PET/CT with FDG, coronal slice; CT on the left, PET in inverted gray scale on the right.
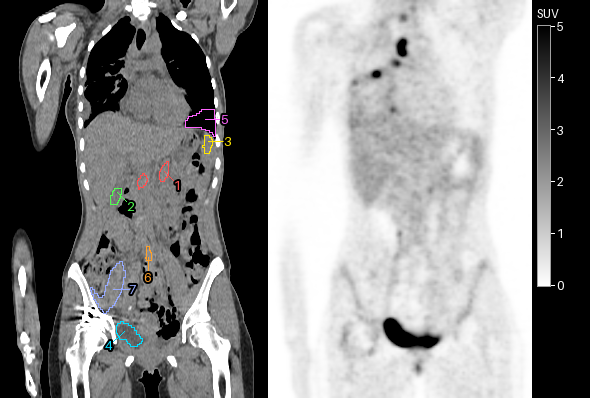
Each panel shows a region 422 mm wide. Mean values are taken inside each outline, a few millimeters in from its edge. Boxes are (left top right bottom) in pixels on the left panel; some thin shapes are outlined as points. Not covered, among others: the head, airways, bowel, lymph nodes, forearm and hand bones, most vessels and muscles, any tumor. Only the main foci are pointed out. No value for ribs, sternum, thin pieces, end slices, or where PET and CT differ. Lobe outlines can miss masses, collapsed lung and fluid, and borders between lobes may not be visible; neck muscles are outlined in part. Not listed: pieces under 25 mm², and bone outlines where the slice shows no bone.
The plane lies in the middle of the trunk.
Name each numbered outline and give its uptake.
1: pancreas, mean SUV 1.3
2: gallbladder, mean SUV 1.0
3: spleen, mean SUV 1.8
4: bladder, peak above the display maximum of SUV 5
5: lower lobe of the left lung, mean SUV 0.4
6: left iliac vein
7: right iliopsoas muscle, mean SUV 0.6
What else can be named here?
Liver: (84 115 186 207); mean SUV 1.6
Lower lobe of the right lung: (103 105 118 112) and (84 124 86 127)
Middle lobe of the right lung: (84 75 126 123); mean SUV 1.3
Upper lobe of the left lung: (155 13 214 114); mean SUV 0.4
Upper lobe of the right lung: (85 17 134 85); mean SUV 1.0 outside the foci
Stomach with its contents: (169 130 198 177); mean SUV 1.0
Heart muscle: outline 168,84 174,84 182,90 189,107 186,119 179,125 161,123 152,114 152,107 165,120 179,120 185,114 185,105 182,99 174,89 166,87
Left atrium: (138 75 164 104)
Right atrium: (126 88 148 115); mean SUV 1.1
Left ventricle: (154 88 184 119); mean SUV 0.9
Aorta: (143 191 151 230) and (144 39 161 52); mean SUV 1.2
Right iliac artery: (118 295 122 301)
Right iliac vein: (115 300 120 307)
Pulmonary artery: (133 54 162 70); mean SUV 1.2
Left gluteus medius: (215 272 235 329); mean SUV 0.5
Right gluteus medius: (59 280 74 344); mean SUV 0.5
Left gluteus minimus: outline 212,283 215,285 215,311 225,327 224,333 220,331 218,325 211,318 208,309 208,291; mean SUV 0.5
Right gluteus minimus: (75 283 82 311) and (67 321 76 341)
Left iliopsoas muscle: outline 163,246 170,252 181,268 187,287 200,280 204,274 203,282 196,296 184,311 181,311 175,303 169,288 169,280 159,264 159,252; mean SUV 0.7
Left iliac bone and acetabulum: outline 215,257 221,259 223,267 209,285 209,292 206,297 206,313 209,315 209,320 206,324 198,324 193,328 187,329 185,341 182,343 184,317 198,297; mean SUV 1.1
Left ischiopubic ramus: (166 355 176 365)
Right iliac bone and acetabulum: outline 72,263 78,265 78,269 86,282 87,290 94,300 95,307 102,314 110,317 114,329 115,343 113,343 109,335 102,335 96,329 77,328 84,313 83,297 79,283 68,275 68,270; mean SUV 1.0
Right ischiopubic ramus: (125 355 133 365)
Left clavicle: (176 11 185 20)
Left femur: (190 323 229 397); mean SUV 0.5
Right femur: (66 327 106 397); mean SUV 0.7
Left humerus: (221 0 236 18); mean SUV 0.8
Right humerus: (36 58 49 100) and (49 34 53 40); mean SUV 0.3
Right scapula: (54 21 74 46) and (39 13 54 22); mean SUV 0.7
Vertebrae (parts of three levels): (132 0 143 1) and (132 0 148 16) and (139 17 145 18); mean SUV 1.5
Right ribs: (126 6 129 10) and (102 24 109 35) and (88 41 92 50) and (80 68 83 76) and (79 86 81 93) and (79 103 81 110) and (79 118 81 127) and (79 139 82 149) and (80 161 83 170) and (83 180 87 189)
Left ribs: (151 2 154 5) and (171 21 181 29) and (191 34 197 42) and (206 56 209 67) and (211 79 214 87) and (213 98 217 106) and (216 113 218 123) and (216 135 218 144) and (216 158 219 166) and (213 176 217 187)
On PET there is increased uptake at (115 319 170 346), in or next to the bladder (peak above the display maximum of SUV 5).
Focal uptake in the right lung field, in or next to the upper lobe of the right lung, at (127 38 139 57): peak above the display maximum of SUV 5. A focus of increased uptake lies at the edge of the upper lobe of the right lung, at (102 69 113 78); peak above the display maximum of SUV 5. Focal uptake in the chest, right of the midline, next to the upper lobe of the right lung, at (123 60 131 67): SUV up to 4.5 here. A focus of increased uptake lies in the lower neck or upper chest, near the midline, next to the spine, at (133 15 137 20); SUV up to 3.0 here. There is a focus of increased uptake at the edge of the upper lobe of the right lung (SUV up to 2.7 here), at (85 81 87 83). Uptake next to a vertebra can come from degenerative change or muscle, though infection, inflammation or a tumor can look alike.